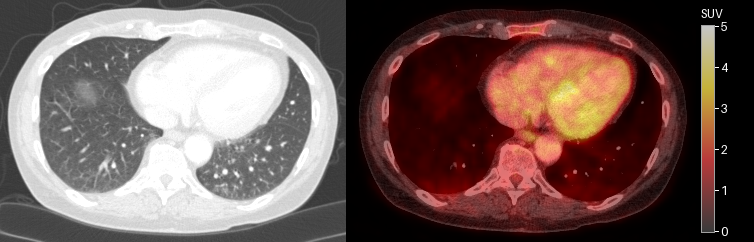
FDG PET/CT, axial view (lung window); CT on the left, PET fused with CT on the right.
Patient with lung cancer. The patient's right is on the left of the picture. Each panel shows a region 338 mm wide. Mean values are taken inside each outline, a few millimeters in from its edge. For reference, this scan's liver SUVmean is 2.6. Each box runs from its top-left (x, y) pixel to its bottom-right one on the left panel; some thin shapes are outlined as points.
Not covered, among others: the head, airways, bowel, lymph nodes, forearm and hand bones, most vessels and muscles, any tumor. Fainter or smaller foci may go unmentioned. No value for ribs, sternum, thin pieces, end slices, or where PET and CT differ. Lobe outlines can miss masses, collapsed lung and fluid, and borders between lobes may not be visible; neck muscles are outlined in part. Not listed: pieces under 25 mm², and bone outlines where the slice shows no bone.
Chest.
Anatomy and uptake:
Left lower lobe: (196, 123) to (309, 201); SUVmean 0.9, well below the liver
Right lower lobe: (39, 83) to (162, 193); SUVmean 0.7, well below the liver
Right middle lobe: (42, 37) to (169, 88); SUVmean 0.5, well below the liver
Left upper lobe: (268, 58) to (312, 131); SUVmean 0.4, well below the liver
Myocardium: outline (259, 54) (275, 60) (281, 69) (282, 87) (275, 104) (255, 127) (245, 133) (236, 136) (211, 133) (191, 104) (194, 92) (222, 69); SUVmean 3.1, above the liver
Right atrium: (136, 66) to (187, 122); SUVmean 2.3, similar to the liver
Left ventricle: (200, 63) to (275, 125); SUVmean 2.7, similar to the liver
Right ventricle: (163, 43) to (258, 97); SUVmean 2.2, below the liver
Aorta: (185, 135) to (210, 162); SUVmean 2.3, similar to the liver
Inferior vena cava: (143, 108) to (175, 127)
Left deep back muscles: (168, 194) to (221, 217); SUVmean 0.8
Right deep back muscles: (113, 192) to (159, 213); SUVmean 0.9
Sternum: (155, 22) to (196, 36)
Vertebrae (parts of two levels): (137, 145) to (185, 192) and (159, 191) to (172, 204); SUVmean 1.7
Right ribs: (68, 32) to (88, 44) and (39, 55) to (52, 73) and (33, 95) to (38, 119) and (34, 140) to (47, 170) and (114, 169) to (148, 194) and (66, 189) to (96, 205)
Left ribs: (260, 34) to (281, 47) and (300, 63) to (313, 82) and (313, 100) to (318, 125) and (296, 148) to (307, 173) and (183, 170) to (212, 197) and (239, 194) to (272, 210)